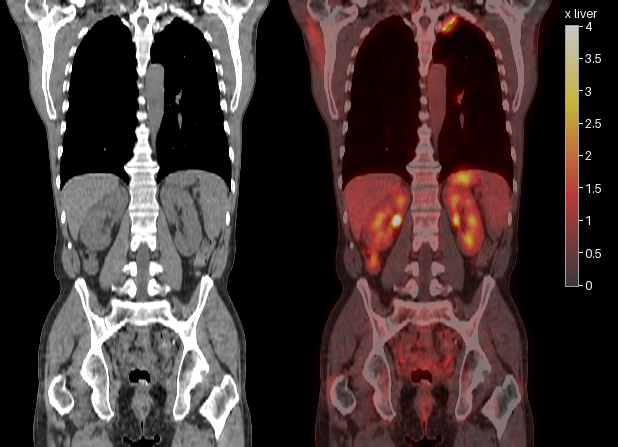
18F-FDG PET/CT, coronal reformat; CT on the left, PET fused with CT on the right.
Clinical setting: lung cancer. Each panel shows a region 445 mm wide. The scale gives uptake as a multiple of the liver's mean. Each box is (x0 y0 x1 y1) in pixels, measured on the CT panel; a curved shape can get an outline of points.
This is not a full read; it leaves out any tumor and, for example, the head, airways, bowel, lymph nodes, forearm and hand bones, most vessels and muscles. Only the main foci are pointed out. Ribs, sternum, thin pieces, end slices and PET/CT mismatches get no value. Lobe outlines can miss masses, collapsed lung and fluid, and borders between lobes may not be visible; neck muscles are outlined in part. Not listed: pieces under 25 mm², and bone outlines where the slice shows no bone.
The plane lies in the back part of the trunk.
Structures:
- Left kidney: (162 188 202 255); mean uptake 1.6 times the liver's
- Right kidney: (80 197 122 249); mean uptake 1.5 times the liver's
- Liver: (63 175 118 240); here 1.0 times the whole liver's mean
- Left lower lobe: (157 81 230 187); mean uptake 0.3 times the liver's
- Right lower lobe: (60 78 137 187); mean uptake 0.2 times the liver's
- Left upper lobe: (151 19 218 96); mean uptake 0.2 times the liver's
- Right upper lobe: (69 16 137 96); mean uptake 0.2 times the liver's
- Spleen: (189 169 227 237); mean uptake 0.9 times the liver's
- Stomach: (166 169 197 187); no mean, as the focus overlaps it
- Aorta: (145 63 164 137); mean uptake 0.7 times the liver's
- Left deep back muscles: (151 0 163 5)
- Right deep back muscles: (120 0 136 12)
- Left gluteus medius: (204 291 237 374); mean uptake 0.3 times the liver's
- Right gluteus medius: (49 291 80 377); mean uptake 0.4 times the liver's
- Left gluteus minimus: outline 199,319 203,319 205,337 218,363 218,371 214,371 211,368 203,352 198,337
- Right gluteus minimus: outline 85,322 88,328 89,343 83,353 77,371 74,374 69,374 74,356 83,346 82,338
- Left psoas: (157 213 180 287); mean uptake 0.3 times the liver's
- Left iliacus: (184 291 197 315)
- Right psoas: (100 216 128 287); mean uptake 0.4 times the liver's
- Right iliacus: (91 294 101 315)
- Left ilium, acetabulum and ischium: outline 203,275 207,275 210,278 212,287 208,291 195,325 195,340 198,349 204,356 207,368 206,371 202,372 198,383 195,383 194,387 191,387 188,391 188,412 179,421 176,421 173,418 173,406 176,402 177,378 184,352 184,344 177,328 179,327 179,322 187,322 197,308; mean uptake 0.4 times the liver's
- Right ilium, acetabulum and ischium: outline 78,278 83,278 91,312 94,316 98,316 99,319 105,319 105,327 108,331 108,337 102,341 100,349 108,375 107,396 112,413 109,421 106,421 105,418 99,418 98,413 95,412 91,399 93,388 80,374 84,359 91,349 91,325 75,287 75,281; mean uptake 0.5 times the liver's
- Sacrum: (106 300 178 333); mean uptake 0.7 times the liver's
- Left clavicle: (196 0 199 2)
- Right clavicle: (68 0 84 5)
- Left femur: (200 375 237 440) and (203 372 206 374); mean uptake 0.2 times the liver's
- Right femur: (48 375 73 415); mean uptake 0.2 times the liver's
- Left humerus: (228 0 251 15); mean uptake 0.2 times the liver's
- Right humerus: (26 0 49 21); mean uptake 0.2 times the liver's
- Left scapula: outline 204,0 226,0 229,8 233,9 234,13 240,13 241,16 237,25 237,46 241,69 240,90 234,112 230,108 230,103 236,90 236,72 233,65 233,56 230,52 227,28 215,12 206,12 203,5; mean uptake 0.4 times the liver's
- Right scapula: outline 69,3 73,3 75,6 74,18 71,18 70,21 58,28 53,44 48,87 49,96 55,109 55,118 50,118 45,102 45,94 42,90 44,50 38,22 47,18 51,6 68,6; mean uptake 0.4 times the liver's
- Vertebrae (parts of 16 levels): (141 0 144 2) and (138 0 148 12) and (145 3 166 18) and (121 6 125 12) and (129 13 139 18) and (131 19 153 40) and (135 41 150 55) and (136 56 148 71) and (138 72 143 74) and (138 116 144 121) and (137 125 146 130) and (135 131 149 149) and (129 150 154 165) and (127 169 156 187) and (129 188 157 208) and (129 213 157 233) and (131 234 155 249) and (124 263 135 274) and (149 263 161 274) and (112 278 135 293) and (148 278 169 293); mean uptake 0.7 times the liver's
- Right ribs: (124 22 131 27) and (79 28 86 37) and (69 47 75 55) and (65 66 71 74) and (63 81 68 93) and (63 100 68 112) and (61 122 65 133) and (59 147 61 158) and (56 175 59 187) and (61 213 64 221)
- Left ribs: (170 6 192 21) and (154 22 159 30) and (204 31 210 40) and (213 50 218 58) and (216 66 221 74) and (219 81 224 93) and (220 100 226 112) and (224 122 229 133) and (229 147 232 158) and (231 178 234 190) and (226 213 229 224)
Increased uptake in or close to the left kidney lies at (171 213 176 224), (182 231 190 246) and (187 216 193 227); highest among them: peak uptake 3.3 times the liver's mean. Increased uptake in or close to the right kidney lies at (92 213 101 224), (108 216 119 227) and (116 197 120 202); brightest of these: peak above 4 times the liver's mean, the top of the scale.
Focal uptake in the chest, left of the midline, next to the left upper lobe and a left rib, at (159 16 176 33): peak uptake 3.0 times the liver's mean. Focal uptake over the stomach, at (173 172 188 183): peak uptake 2.8 times the liver's mean.
There is increased uptake outside the named organs at (90 256 93 262) (peak uptake 2.2 times the liver's mean).